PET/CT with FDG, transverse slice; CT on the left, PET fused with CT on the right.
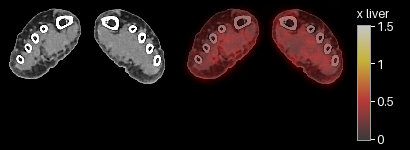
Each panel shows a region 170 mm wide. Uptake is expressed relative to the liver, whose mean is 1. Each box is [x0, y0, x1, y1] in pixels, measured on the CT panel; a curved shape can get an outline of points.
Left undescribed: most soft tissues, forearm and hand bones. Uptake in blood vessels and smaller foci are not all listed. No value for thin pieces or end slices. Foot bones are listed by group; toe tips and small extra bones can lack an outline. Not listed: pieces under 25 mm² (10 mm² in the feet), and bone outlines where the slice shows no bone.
The slice passes through the ankles or feet.
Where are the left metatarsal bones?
At [101, 15, 119, 29] and [138, 32, 152, 54] and [153, 55, 160, 66] and [129, 25, 135, 32].
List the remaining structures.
Right metatarsal bones: [24, 25, 48, 52] and [55, 15, 72, 29] and [17, 55, 23, 63]